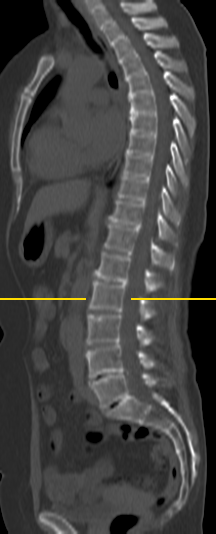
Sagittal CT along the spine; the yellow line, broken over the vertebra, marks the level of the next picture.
The slice is at L2.
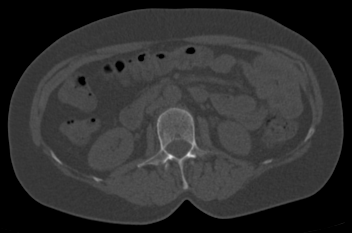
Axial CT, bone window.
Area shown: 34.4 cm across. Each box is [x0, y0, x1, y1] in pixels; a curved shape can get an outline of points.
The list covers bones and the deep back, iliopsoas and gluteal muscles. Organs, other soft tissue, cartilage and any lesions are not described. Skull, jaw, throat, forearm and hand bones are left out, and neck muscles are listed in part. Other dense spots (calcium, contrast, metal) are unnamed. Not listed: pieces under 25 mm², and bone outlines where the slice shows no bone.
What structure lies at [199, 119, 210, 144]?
Left psoas.
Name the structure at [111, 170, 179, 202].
Right deep back muscles.
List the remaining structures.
L2 vertebra: outline 169,108 181,108 192,116 193,138 200,150 207,151 182,160 182,175 187,183 185,189 176,159 139,166 159,152 157,119
Right 11th rib: [49, 150, 61, 162]
Left deep back muscles: [189, 157, 245, 198]
Right psoas: [146, 128, 153, 149]
Left 11th rib: [305, 127, 313, 139]